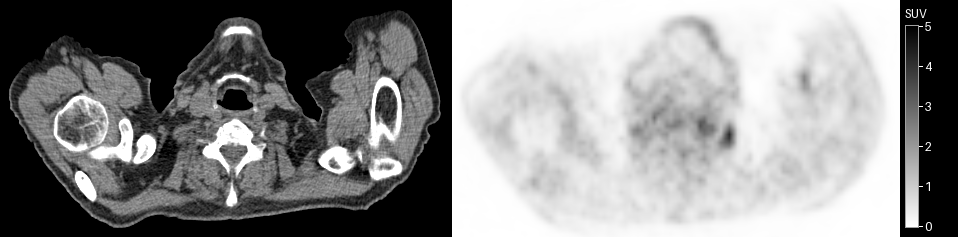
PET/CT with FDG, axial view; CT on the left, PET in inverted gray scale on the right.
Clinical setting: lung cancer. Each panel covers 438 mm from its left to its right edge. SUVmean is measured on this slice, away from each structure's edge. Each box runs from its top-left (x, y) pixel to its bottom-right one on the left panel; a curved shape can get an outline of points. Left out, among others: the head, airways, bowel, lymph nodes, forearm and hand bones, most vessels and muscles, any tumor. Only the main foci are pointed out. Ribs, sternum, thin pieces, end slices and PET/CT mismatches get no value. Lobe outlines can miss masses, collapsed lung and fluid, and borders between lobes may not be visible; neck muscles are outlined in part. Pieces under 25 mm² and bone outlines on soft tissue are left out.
The slice passes through the middle of the neck.
On this slice:
- Left deep back muscles (part): (240, 163) to (270, 193); SUVmean about 0.9
- Right deep back muscles (part): (188, 160) to (221, 193); SUVmean about 0.9
- Left clavicle: (319, 147) to (363, 173); SUVmean about 1.0
- Right clavicle: (132, 135) to (155, 163); SUVmean about 0.8
- Left humerus: (368, 76) to (401, 149); SUVmean about 0.7
- Right humerus: (54, 95) to (108, 152); SUVmean about 0.5
- Left scapula: (368, 144) to (400, 180); SUVmean about 0.6
- Right scapula: (85, 119) to (134, 162) and (75, 171) to (95, 200); SUVmean about 1.0
- Cervical vertebrae (parts of three levels): (222, 120) to (249, 136) and outline (220, 127) (234, 137) (252, 132) (251, 144) (266, 144) (261, 157) (248, 160) (236, 174) (236, 166) (247, 154) (248, 146) (230, 142) (222, 143) (218, 149) (229, 171) (218, 159) (206, 159) (203, 149) (208, 145) (198, 138) (208, 138) (213, 143) and (227, 187) to (237, 205); SUVmean about 1.6
A focus of increased uptake lies in the middle of the neck, far left of the midline, at (272, 128) to (280, 143); peak SUV 4.1 in this picture. A focus of increased uptake lies in the middle of the neck, left of the midline, next to the spine, at (247, 120) to (253, 131); peak SUV 3.3 in this picture. At the edge of a vertebra, degenerative change or muscle can take up FDG; infection, inflammation or a tumor can look the same.